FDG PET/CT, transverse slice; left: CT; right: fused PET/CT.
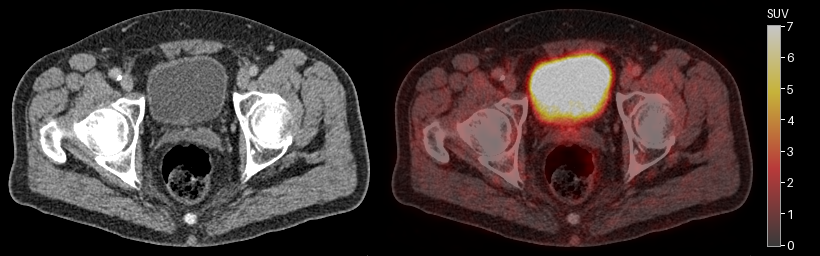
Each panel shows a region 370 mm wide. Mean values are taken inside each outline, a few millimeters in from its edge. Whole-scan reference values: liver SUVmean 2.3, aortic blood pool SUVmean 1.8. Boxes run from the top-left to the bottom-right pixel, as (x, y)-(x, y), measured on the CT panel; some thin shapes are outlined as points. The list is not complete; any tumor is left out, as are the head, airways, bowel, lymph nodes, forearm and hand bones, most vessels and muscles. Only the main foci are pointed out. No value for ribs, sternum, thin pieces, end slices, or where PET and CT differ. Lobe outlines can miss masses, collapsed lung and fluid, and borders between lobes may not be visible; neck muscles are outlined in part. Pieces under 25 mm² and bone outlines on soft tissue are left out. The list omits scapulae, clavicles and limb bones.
Pelvic level.
[{"structure": "left iliac or femoral artery", "location": "(248, 65)-(258, 76)"}, {"structure": "right iliac or femoral artery", "location": "(110, 68)-(121, 79)"}, {"structure": "left iliac or femoral vein", "location": "(237, 71)-(249, 87)"}, {"structure": "right iliac or femoral vein", "location": "(120, 74)-(133, 90)"}, {"structure": "left gluteus maximus", "location": "outline (345, 148) (353, 169) (352, 185) (347, 190) (314, 199) (300, 207) (268, 214) (238, 227) (214, 227) (220, 214) (250, 195) (312, 171)", "uptake": "SUVmean 0.6"}, {"structure": "right gluteus maximus", "location": "outline (34, 159) (152, 206) (166, 215) (170, 227) (156, 230) (116, 214) (42, 193) (30, 181) (30, 165)", "uptake": "SUVmean 0.6"}, {"structure": "left gluteus medius", "location": "(310, 85)-(346, 162)", "uptake": "SUVmean 0.8"}, {"structure": "right gluteus medius", "location": "(31, 114)-(39, 127)"}, {"structure": "left gluteus minimus", "location": "(296, 83)-(320, 151)", "uptake": "SUVmean 0.8"}, {"structure": "left iliopsoas", "location": "(254, 55)-(298, 91)", "uptake": "SUVmean 1.2"}, {"structure": "right iliopsoas", "location": "(83, 72)-(112, 99)", "uptake": "SUVmean 1.1"}, {"structure": "left hip bone", "location": "(233, 91)-(290, 181)", "uptake": "SUVmean 0.8"}, {"structure": "right hip bone", "location": "(96, 97)-(144, 187)", "uptake": "SUVmean 0.9"}, {"structure": "coccyx or lowest sacrum", "location": "(185, 214)-(195, 224)"}]
There is also increased uptake at (146, 54)-(228, 119) (peak above SUV 7, the top of the scale).